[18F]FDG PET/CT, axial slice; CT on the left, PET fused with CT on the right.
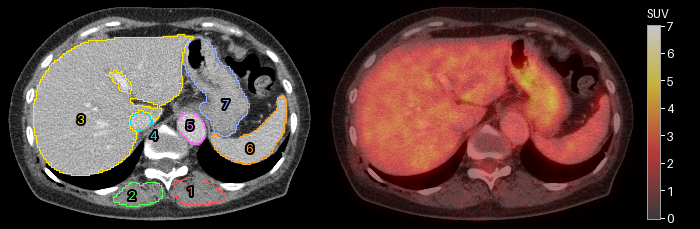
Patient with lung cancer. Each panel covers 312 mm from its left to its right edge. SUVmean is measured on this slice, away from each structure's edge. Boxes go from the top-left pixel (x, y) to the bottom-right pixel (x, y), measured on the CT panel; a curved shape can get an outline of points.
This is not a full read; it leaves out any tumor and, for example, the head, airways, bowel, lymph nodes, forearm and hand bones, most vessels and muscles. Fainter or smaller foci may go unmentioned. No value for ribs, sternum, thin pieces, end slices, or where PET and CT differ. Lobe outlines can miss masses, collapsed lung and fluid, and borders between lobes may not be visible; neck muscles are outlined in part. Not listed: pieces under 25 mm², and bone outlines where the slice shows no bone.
Lower chest and upper abdomen.
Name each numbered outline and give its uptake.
1: left paraspinal muscles, mean SUV 0.8
2: right paraspinal muscles, mean SUV 0.8
3: liver, mean SUV 2.8
4: IVC, mean SUV 2.3
5: aorta, mean SUV 2.3
6: spleen, mean SUV 2.4
7: stomach with its contents, mean SUV 3.1; within 1 cm of its outline or inside it: SUV up to 4.7 here
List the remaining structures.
Lower lobe of the left lung: (197, 142) to (286, 181); mean SUV 0.7
Lower lobe of the right lung: outline (139, 145) (142, 145) (141, 152) (132, 170) (110, 186) (88, 189) (56, 175) (85, 177) (103, 174) (129, 159)
Portal or splenic vein: (110, 71) to (130, 90)
Vertebrae (parts of two levels): (160, 125) to (170, 132) and (145, 146) to (176, 158) and (145, 168) to (187, 187)
Right ribs: (42, 56) to (52, 65) and (26, 90) to (33, 102) and (26, 126) to (32, 144) and (45, 168) to (59, 181) and (96, 187) to (116, 193)
Left ribs: (267, 51) to (276, 61) and (283, 80) to (290, 92) and (291, 113) to (296, 132) and (271, 157) to (282, 172) and (220, 183) to (242, 189)